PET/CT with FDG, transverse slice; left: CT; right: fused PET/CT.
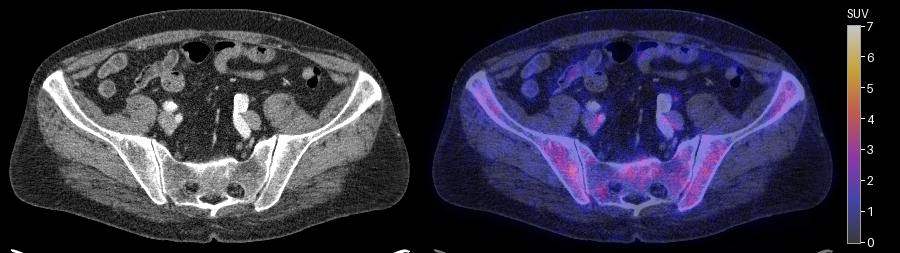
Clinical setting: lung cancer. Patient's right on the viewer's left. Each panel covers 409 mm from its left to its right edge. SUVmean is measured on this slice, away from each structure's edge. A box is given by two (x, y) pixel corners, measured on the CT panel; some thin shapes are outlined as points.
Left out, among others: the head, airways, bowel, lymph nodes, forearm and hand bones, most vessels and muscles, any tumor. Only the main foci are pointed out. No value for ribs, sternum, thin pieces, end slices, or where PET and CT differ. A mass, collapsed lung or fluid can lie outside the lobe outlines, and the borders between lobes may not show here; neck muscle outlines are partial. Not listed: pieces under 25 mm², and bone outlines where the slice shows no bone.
The slice passes through the pelvis.
Left iliac artery at (235, 95)-(248, 111). Right iliac artery at (163, 103)-(175, 111). The left iliac vein is at (244, 110)-(260, 129). Right iliac vein: (158, 112)-(174, 128). Left deep back muscles: (226, 207)-(244, 215). Right deep back muscles: (180, 206)-(206, 215). Left gluteus maximus (279, 169)-(345, 214): SUVmean 0.7. Right gluteus maximus, outline (62, 164) (83, 167) (115, 186) (145, 196) (165, 217) (149, 219) (92, 199) (62, 179) (59, 174), SUVmean 0.6. Left gluteus medius outline (373, 107) (379, 109) (379, 125) (371, 145) (363, 154) (335, 163) (305, 182) (292, 183) (296, 167) (313, 147) (348, 129): SUVmean 0.7. The right gluteus medius is at outline (42, 110) (57, 116) (76, 135) (117, 156) (128, 169) (128, 177) (115, 179) (89, 163) (53, 151) (39, 126), SUVmean 0.9. Right gluteus minimus: (58, 112)-(97, 140). Left iliopsoas, (264, 87)-(351, 132), SUVmean 0.7. Right iliopsoas, (75, 93)-(155, 132), SUVmean 0.9. Left ilium, outline (360, 70) (368, 73) (379, 86) (379, 100) (351, 122) (313, 140) (292, 169) (277, 202) (268, 208) (255, 209) (256, 201) (266, 188) (279, 135) (300, 135) (328, 124) (349, 102), SUVmean 2.2. The right ilium is at outline (56, 70) (61, 70) (66, 88) (78, 108) (93, 121) (107, 129) (143, 136) (151, 141) (165, 202) (153, 202) (111, 143) (76, 125) (62, 112) (42, 86), SUVmean 2.1. The sacrum is at (153, 139)-(274, 215), SUVmean 2.0.